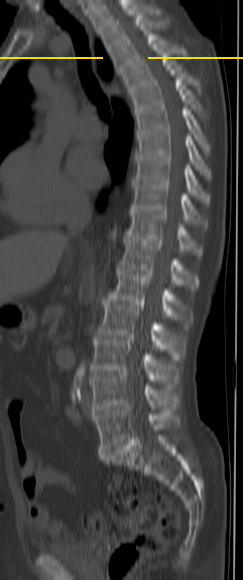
Sagittal CT along the spine; the yellow line, broken over the vertebra, marks the level of the next picture.
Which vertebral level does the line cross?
The line crosses the T4 vertebral body.
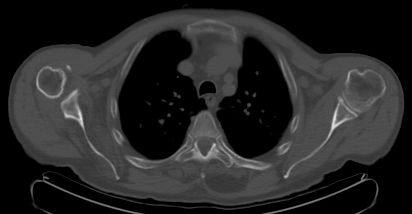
Transverse CT slice, bone window.
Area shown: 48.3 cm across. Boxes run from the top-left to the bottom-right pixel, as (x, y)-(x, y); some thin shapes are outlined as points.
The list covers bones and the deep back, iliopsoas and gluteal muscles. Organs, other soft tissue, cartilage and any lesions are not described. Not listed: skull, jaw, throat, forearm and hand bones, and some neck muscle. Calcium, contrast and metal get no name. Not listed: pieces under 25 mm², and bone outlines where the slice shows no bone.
| Structure | Location |
|---|---|
| T4 vertebra | (191, 112)-(218, 137) and (200, 159)-(207, 162) |
| part of T5 | outline (196, 141) (197, 148) (203, 156) (214, 143) (232, 164) (226, 166) (217, 158) (191, 158) (179, 162) (179, 158) (189, 151) |
| left 2nd rib | outline (278, 54) (292, 75) (296, 87) (295, 96) (290, 91) |
| left 3rd rib | (291, 116)-(298, 132) |
| left 4th rib | (278, 142)-(290, 154) |
| left 5th rib | outline (219, 135) (225, 145) (236, 155) (269, 166) (263, 169) (241, 166) (220, 149) (217, 142) |
| right 2nd rib | outline (139, 42) (142, 42) (139, 50) (127, 72) (122, 76) (122, 69) (132, 50) |
| right 3rd rib | (111, 99)-(116, 117) |
| right 4th rib | (113, 129)-(123, 145) |
| right 5th rib | outline (189, 135) (192, 142) (186, 151) (175, 159) (171, 158) (154, 167) (138, 167) (126, 158) (130, 156) (150, 161) (164, 160) (178, 151) |
| sternum | (188, 19)-(235, 38) |
| left humerus | (342, 69)-(385, 112) |
| right humerus | (36, 65)-(66, 99) |
| left scapula | outline (339, 96) (357, 115) (340, 124) (318, 150) (296, 164) (285, 177) (294, 162) (308, 155) (326, 138) |
| right scapula | outline (74, 90) (78, 91) (77, 101) (85, 134) (90, 143) (111, 162) (117, 177) (111, 165) (89, 144) (79, 123) (66, 118) (61, 109) (62, 100) |
| left deep back muscles | (207, 161)-(232, 175) |
| right deep back muscles | (171, 161)-(198, 179) |